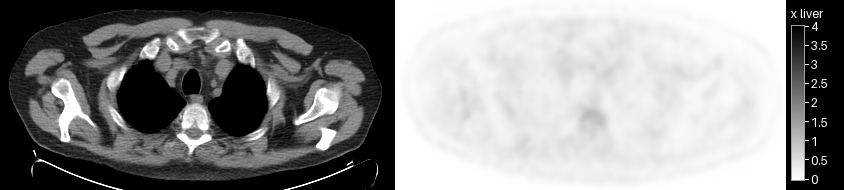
PET/CT with FDG, axial view; CT on the left, PET in inverted gray scale on the right.
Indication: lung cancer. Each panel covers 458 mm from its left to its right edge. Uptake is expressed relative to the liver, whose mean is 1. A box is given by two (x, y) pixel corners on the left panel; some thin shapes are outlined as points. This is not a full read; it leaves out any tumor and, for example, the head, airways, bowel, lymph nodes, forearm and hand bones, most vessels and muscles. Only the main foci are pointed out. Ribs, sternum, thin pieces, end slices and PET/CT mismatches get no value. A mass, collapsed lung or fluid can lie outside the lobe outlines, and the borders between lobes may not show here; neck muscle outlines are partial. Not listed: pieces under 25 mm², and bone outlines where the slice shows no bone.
The slice passes through the thoracic inlet.
| Structure | Location | Uptake |
|---|---|---|
| left upper lobe | (209, 65)-(266, 134) | mean uptake 0.3 times the liver's |
| right upper lobe | (117, 60)-(184, 132) | mean uptake 0.3 times the liver's |
| left deep back muscles | (195, 143)-(222, 160) | mean uptake 0.5 times the liver's |
| right deep back muscles | (161, 139)-(185, 156) | mean uptake 0.4 times the liver's |
| left clavicle | (215, 40)-(231, 51) | - |
| right clavicle | (166, 37)-(179, 50) | - |
| left humerus | (324, 85)-(341, 108) | - |
| left scapula | (294, 88)-(335, 124) and (317, 128)-(336, 148) | mean uptake 0.2 times the liver's |
| right scapula | (51, 78)-(89, 140) | mean uptake 0.5 times the liver's |
| sternum | (204, 31)-(218, 41) and (176, 31)-(188, 42) | - |
| vertebra | (182, 107)-(207, 129) and outline (179, 134) (184, 135) (190, 140) (198, 140) (204, 136) (210, 138) (196, 145) (190, 151) (188, 145) (178, 137) | mean uptake 0.9 times the liver's |
| right ribs | (140, 46)-(157, 58) and (108, 70)-(124, 90) and (112, 110)-(125, 127) | - |
| left ribs | (237, 42)-(253, 67) and (266, 83)-(278, 106) and (247, 129)-(262, 140) | - |